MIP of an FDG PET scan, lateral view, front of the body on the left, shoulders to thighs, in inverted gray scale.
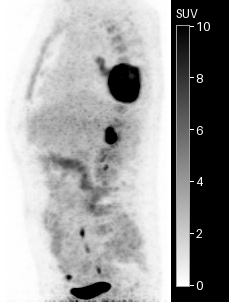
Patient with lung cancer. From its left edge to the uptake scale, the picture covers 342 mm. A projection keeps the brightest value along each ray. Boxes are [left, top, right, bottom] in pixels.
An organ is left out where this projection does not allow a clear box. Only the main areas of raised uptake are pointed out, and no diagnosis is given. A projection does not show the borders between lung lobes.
From top to bottom:
Liver: [25, 89, 135, 171]; projected value about SUV 3.1
Urinary bladder: [65, 278, 112, 301]; peak above SUV 10, the top of the scale
Kidney region: [85, 121, 129, 195]; peak SUV 8.4 in this picture
Increased uptake at the level of the abdomen covers [101, 116, 126, 144] (peak above SUV 10, the top of the scale). An area of increased uptake lies at the level of the chest, covering [93, 55, 142, 105]; peak above SUV 10, the top of the scale. There is a focus of increased uptake at the level of the region below the hip bones (peak SUV 7.2 in this picture), at [99, 297, 109, 301].
Further increased uptake at [77, 173, 101, 215], [49, 227, 63, 244], [79, 226, 85, 239], [98, 271, 110, 279] and [63, 273, 73, 281] (brightest of these: peak above SUV 10, the top of the scale) lies outside the named organs, though on this projection it may overlap them. There is also increased uptake at [48, 151, 89, 175] on this projection (peak SUV 7.6 in this picture).